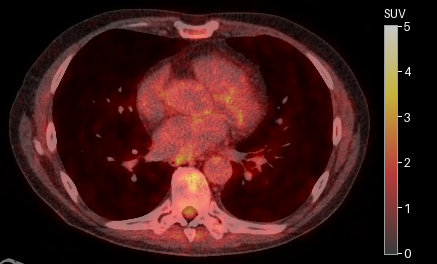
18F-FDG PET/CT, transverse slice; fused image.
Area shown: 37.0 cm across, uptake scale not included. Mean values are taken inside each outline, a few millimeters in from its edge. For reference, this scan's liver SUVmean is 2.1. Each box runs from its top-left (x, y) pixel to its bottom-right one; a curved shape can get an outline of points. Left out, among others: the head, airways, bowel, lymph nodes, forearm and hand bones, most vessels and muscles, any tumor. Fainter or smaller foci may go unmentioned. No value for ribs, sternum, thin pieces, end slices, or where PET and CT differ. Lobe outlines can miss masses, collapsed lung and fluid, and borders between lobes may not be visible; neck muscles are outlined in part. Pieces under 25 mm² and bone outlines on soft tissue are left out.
The slice passes through the chest.
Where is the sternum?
At (177, 22) to (211, 37).
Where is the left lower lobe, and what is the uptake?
At (222, 124) to (331, 221); SUVmean 0.6, well below the liver.
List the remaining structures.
Vertebrae (parts of two levels): (155, 168) to (222, 237) and (185, 228) to (194, 240); SUVmean 1.8
Right deep back muscles: (145, 227) to (185, 246); SUVmean 1.7
Aorta: (165, 79) to (207, 113) and (203, 156) to (231, 184); SUVmean 1.6, below the liver
Right middle lobe: (54, 45) to (161, 132); SUVmean 0.4, well below the liver
Left upper lobe: (228, 36) to (331, 143); SUVmean 0.5, well below the liver
Left deep back muscles: (195, 228) to (245, 247); SUVmean 1.4
Right upper lobe: (88, 30) to (185, 58); SUVmean 0.3, well below the liver
Right ventricle: (189, 54) to (244, 90); SUVmean 1.2, below the liver
Right scapula: (35, 141) to (41, 152)
Right ribs: (51, 59) to (68, 92) and (48, 124) to (56, 150) and (62, 173) to (77, 201) and outline (167, 200) (170, 203) (169, 210) (162, 213) (150, 227) (114, 227) (108, 224) (145, 216)
Left atrium: (155, 113) to (227, 155); SUVmean 1.6, below the liver
Myocardium: (215, 84) to (261, 127); SUVmean 1.9, similar to the liver
Right lower lobe: (54, 116) to (173, 220); SUVmean 0.5, well below the liver
Right atrium: (137, 68) to (167, 118); SUVmean 1.4, below the liver
Left ribs: (309, 56) to (331, 89) and (332, 119) to (339, 144) and (312, 173) to (327, 201) and outline (212, 202) (224, 214) (238, 221) (282, 227) (268, 234) (227, 229) (210, 212)